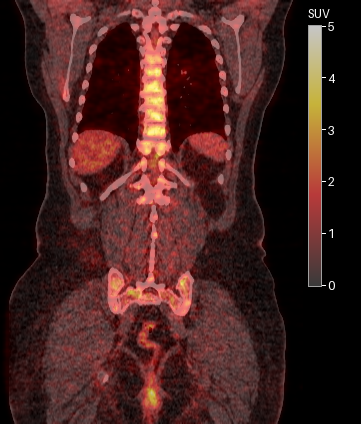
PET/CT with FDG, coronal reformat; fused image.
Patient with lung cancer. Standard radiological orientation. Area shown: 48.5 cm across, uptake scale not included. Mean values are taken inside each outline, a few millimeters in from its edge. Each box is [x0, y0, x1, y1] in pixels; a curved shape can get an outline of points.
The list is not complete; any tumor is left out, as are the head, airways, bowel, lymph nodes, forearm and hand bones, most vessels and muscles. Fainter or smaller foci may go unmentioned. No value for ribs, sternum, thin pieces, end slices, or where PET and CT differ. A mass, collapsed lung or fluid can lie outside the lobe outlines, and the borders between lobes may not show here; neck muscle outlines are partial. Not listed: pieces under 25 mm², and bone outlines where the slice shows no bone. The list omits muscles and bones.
The plane lies in the back part of the trunk.
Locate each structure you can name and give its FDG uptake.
Anatomy and uptake:
- Liver: [75, 131, 120, 173]; SUVmean about 1.9
- Left lower lobe: [166, 49, 224, 149]; SUVmean about 0.7, well below the liver
- Right lower lobe: [79, 53, 139, 147]; SUVmean about 0.6, well below the liver
- Left upper lobe: [173, 24, 214, 61]; SUVmean about 0.4, well below the liver
- Right upper lobe: [93, 24, 136, 67]; SUVmean about 0.5, well below the liver
- Spleen: [189, 133, 223, 160]; SUVmean about 1.6, below the liver